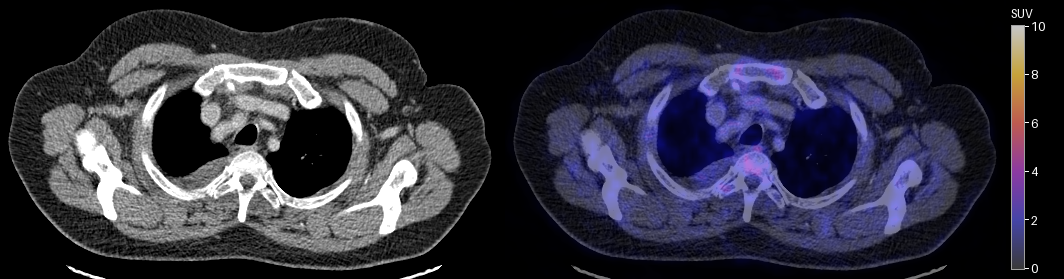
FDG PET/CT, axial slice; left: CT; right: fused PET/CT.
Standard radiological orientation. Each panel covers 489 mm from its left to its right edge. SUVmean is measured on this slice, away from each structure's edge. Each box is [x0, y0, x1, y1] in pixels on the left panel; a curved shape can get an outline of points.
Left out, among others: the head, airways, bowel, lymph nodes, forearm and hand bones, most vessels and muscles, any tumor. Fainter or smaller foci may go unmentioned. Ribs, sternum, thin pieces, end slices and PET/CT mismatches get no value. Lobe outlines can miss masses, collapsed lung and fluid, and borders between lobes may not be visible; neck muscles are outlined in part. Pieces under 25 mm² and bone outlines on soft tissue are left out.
Thoracic level.
Outlined structures:
- Left upper lobe: [267, 110, 351, 196]; SUVmean about 0.7
- Right upper lobe: [153, 93, 226, 183]; SUVmean about 0.9
- Left deep back muscles: [250, 196, 277, 221]; SUVmean about 0.9
- Right deep back muscles: [206, 193, 238, 220]; SUVmean about 1.0
- Right clavicle: [226, 81, 233, 89]
- Right humerus: [76, 129, 101, 156]
- Left scapula: outline 402,160 413,165 416,177 398,194 400,213 393,230 379,232 383,213 375,205 338,215 354,205 372,200 394,166; SUVmean about 1.6
- Right scapula: outline 98,146 104,148 111,163 121,172 121,181 136,191 120,188 114,192 115,219 104,214 97,198 99,176 83,164 83,157; SUVmean about 1.3
- Sternum: [225, 63, 287, 84]
- Vertebrae (parts of two levels): [230, 152, 266, 174] and [214, 173, 241, 198] and [253, 178, 266, 189] and [262, 189, 279, 206] and [237, 192, 252, 221]
- Right ribs: [193, 71, 213, 95] and [142, 87, 163, 126] and outline 144,157 170,184 184,191 207,187 227,167 230,172 211,193 187,200 159,186 145,166
- Left ribs: [297, 76, 320, 109] and [346, 104, 362, 139] and outline 268,171 277,186 296,199 314,199 328,194 344,182 348,183 323,204 295,207 280,200 266,181